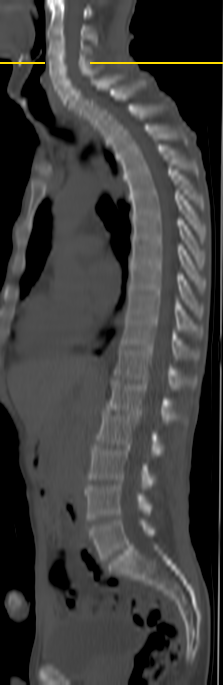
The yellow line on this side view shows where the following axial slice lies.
The slice is at C4.
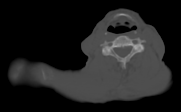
CT, axial slice, bone window.
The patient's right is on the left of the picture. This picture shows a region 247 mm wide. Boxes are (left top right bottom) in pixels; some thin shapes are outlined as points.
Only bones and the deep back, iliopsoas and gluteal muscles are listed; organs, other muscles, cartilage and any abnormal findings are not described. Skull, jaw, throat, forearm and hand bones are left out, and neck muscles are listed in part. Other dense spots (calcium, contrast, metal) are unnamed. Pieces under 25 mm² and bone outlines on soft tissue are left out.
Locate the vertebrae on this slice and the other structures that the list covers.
Structures:
C4 vertebra: outline 119,36 130,39 139,38 144,41 141,43 143,49 129,58 125,63 125,68 114,56 103,53 103,50 110,49 111,42 101,45
Part of C5: (103 46 109 49)